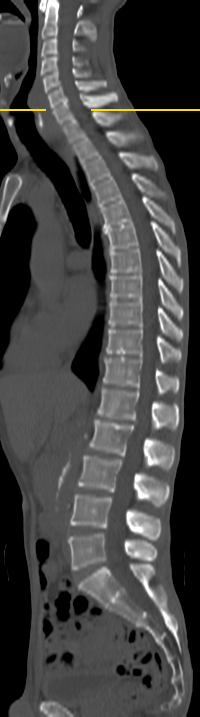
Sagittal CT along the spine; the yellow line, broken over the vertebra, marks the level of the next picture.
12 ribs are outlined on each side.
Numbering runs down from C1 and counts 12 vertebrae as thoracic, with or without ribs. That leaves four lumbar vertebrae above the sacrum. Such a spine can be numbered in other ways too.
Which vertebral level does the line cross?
The line runs through the body of C7.
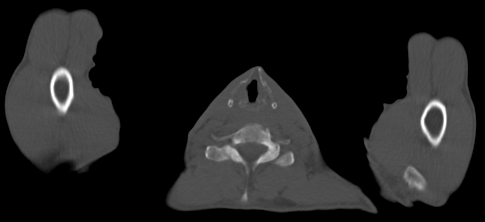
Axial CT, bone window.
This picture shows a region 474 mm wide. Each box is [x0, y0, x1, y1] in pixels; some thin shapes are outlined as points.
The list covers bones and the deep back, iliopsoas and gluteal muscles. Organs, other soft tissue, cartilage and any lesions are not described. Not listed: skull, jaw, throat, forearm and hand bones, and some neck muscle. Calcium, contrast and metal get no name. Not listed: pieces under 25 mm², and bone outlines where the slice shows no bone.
| Structure | Location |
|---|---|
| C7 | outline 246,126 256,126 263,131 268,129 274,143 278,140 290,142 279,145 276,157 254,167 254,161 268,151 267,145 250,140 234,144 231,137 223,140 212,137 225,137 and [226, 145, 245, 165] |
| part of T1 | [206, 146, 227, 160] and [277, 152, 293, 165] and [229, 148, 237, 153] |
| left humerus | [420, 98, 446, 148] |
| right humerus | [50, 66, 73, 115] |
| left scapula | [403, 167, 426, 191] |
| left paraspinal muscles (part) | [255, 168, 282, 196] |
| right paraspinal muscles (part) | [212, 165, 240, 193] |